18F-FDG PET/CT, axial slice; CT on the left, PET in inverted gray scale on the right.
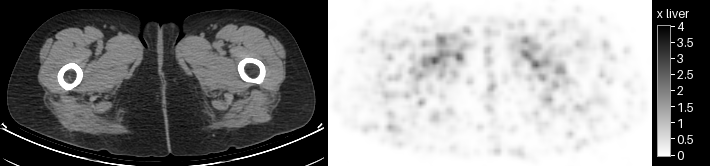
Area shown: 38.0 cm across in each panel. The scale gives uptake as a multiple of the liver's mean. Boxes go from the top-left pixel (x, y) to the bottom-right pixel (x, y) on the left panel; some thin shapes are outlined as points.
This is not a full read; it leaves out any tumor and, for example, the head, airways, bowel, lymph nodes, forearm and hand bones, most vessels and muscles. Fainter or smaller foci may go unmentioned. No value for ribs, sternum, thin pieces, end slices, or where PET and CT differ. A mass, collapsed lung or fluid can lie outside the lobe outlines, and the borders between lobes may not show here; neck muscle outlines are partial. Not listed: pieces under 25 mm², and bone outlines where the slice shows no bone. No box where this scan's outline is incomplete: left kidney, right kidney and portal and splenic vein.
Level of the upper thighs, below the pelvic bones.
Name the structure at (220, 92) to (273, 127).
Left gluteus maximus, about 0.4 x liver.
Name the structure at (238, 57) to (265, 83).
Left femur, about 0.2 x liver.
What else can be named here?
Right gluteus maximus: (51, 98) to (120, 132); about 0.3 x liver
Right femur: (58, 63) to (82, 89); about 0.5 x liver
There is a focus of increased uptake in the right thigh (up to 2.7 x liver), at (104, 57) to (110, 63).